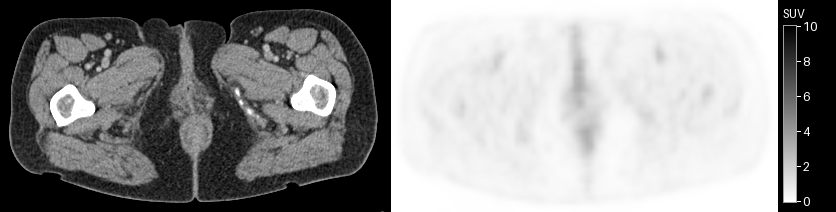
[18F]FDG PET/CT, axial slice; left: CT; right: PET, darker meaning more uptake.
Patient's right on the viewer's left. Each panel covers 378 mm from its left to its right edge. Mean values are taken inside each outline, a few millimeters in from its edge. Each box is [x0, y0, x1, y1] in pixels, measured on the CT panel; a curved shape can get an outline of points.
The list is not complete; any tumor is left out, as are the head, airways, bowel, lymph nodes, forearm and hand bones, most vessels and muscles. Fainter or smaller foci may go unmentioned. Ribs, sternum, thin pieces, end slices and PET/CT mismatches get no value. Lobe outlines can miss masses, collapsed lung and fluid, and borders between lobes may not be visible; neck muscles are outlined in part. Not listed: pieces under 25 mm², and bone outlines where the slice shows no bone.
Upper thighs.
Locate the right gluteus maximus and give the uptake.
At [44, 135, 152, 182]; SUVmean 0.6.
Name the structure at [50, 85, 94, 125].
Right femur, SUVmean 0.9.
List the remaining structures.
Left femur: [291, 75, 335, 116]; SUVmean 0.9
Left gluteus maximus: [241, 127, 340, 178]; SUVmean 0.5